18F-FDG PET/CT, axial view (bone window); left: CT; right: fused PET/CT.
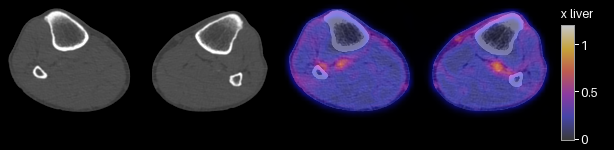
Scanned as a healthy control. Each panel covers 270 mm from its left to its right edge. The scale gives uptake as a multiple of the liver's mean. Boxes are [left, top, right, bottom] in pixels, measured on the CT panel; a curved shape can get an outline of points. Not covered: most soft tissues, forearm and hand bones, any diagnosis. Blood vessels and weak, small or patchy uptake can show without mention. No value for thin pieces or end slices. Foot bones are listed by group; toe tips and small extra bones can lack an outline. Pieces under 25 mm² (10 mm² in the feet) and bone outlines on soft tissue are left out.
The slice passes through the lower legs.
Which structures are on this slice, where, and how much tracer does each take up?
[{"structure": "left fibula", "location": "[229, 72, 242, 86]"}, {"structure": "right fibula", "location": "[32, 65, 47, 79]"}, {"structure": "left tibia", "location": "[195, 13, 242, 55]", "uptake": "about 0.1 x liver"}, {"structure": "right tibia", "location": "[44, 10, 88, 52]", "uptake": "about 0.1 x liver"}]